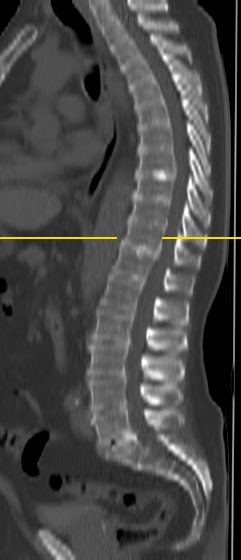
The yellow line on this side view shows where the following axial slice lies.
The line runs through the body of T11.
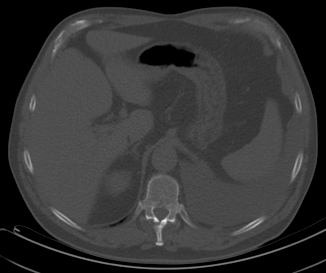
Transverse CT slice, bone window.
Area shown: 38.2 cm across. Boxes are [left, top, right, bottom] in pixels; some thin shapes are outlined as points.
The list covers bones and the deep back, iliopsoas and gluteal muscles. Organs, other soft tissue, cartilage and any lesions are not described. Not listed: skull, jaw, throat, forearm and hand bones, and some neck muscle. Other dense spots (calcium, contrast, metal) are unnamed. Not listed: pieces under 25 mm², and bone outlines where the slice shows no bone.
[{"structure": "part of T10", "location": "[154, 224, 164, 245]"}, {"structure": "T11 vertebra", "location": "[143, 175, 178, 224]"}, {"structure": "left 8th rib", "location": "[295, 94, 301, 113]"}, {"structure": "left 9th rib", "location": "[291, 153, 302, 181]"}, {"structure": "left 10th rib", "location": "[232, 217, 264, 235]"}, {"structure": "left 11th rib", "location": "[178, 205, 196, 227]"}, {"structure": "right 8th rib", "location": "[29, 95, 34, 111]"}, {"structure": "right 9th rib", "location": "[24, 149, 32, 172]"}, {"structure": "right 10th rib", "location": "[50, 208, 82, 230]"}, {"structure": "right 11th rib", "location": "[134, 202, 142, 216]"}, {"structure": "left deep back muscles", "location": "[164, 227, 212, 248]"}, {"structure": "right deep back muscles", "location": "[104, 224, 154, 244]"}]